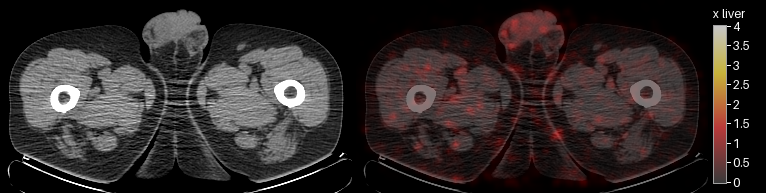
18F-FDG PET/CT, axial view; CT on the left, PET fused with CT on the right.
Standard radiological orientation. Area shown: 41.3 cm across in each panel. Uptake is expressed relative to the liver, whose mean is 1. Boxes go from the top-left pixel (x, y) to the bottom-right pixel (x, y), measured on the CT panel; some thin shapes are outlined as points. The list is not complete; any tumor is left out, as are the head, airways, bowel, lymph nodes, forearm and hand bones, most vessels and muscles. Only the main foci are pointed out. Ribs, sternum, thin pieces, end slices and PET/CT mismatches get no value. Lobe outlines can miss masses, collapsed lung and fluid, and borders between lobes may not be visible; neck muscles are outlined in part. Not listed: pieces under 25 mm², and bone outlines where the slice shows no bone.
Upper thighs.
| Structure | Location | Uptake |
|---|---|---|
| left gluteus maximus | (268, 130) to (290, 157) | about 0.2 x liver |
| right gluteus maximus | (63, 137) to (71, 147) | - |
| left femur | (274, 79) to (305, 107) | about 0.2 x liver |
| right femur | (50, 84) to (79, 112) | about 0.3 x liver |